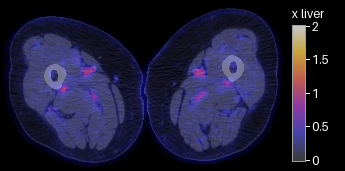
18F-FDG PET/CT, transverse slice; fused image.
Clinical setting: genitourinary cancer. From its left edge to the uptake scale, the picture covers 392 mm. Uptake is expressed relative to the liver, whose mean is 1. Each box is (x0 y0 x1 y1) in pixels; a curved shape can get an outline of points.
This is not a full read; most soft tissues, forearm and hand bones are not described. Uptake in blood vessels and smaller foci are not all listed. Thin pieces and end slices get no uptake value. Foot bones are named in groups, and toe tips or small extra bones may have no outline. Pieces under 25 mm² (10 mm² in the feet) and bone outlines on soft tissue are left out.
Thighs.
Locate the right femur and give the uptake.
At (44 63 66 89); mean uptake 0.2 times the liver's.
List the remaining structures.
Left femur: (222 55 243 81); mean uptake 0.2 times the liver's